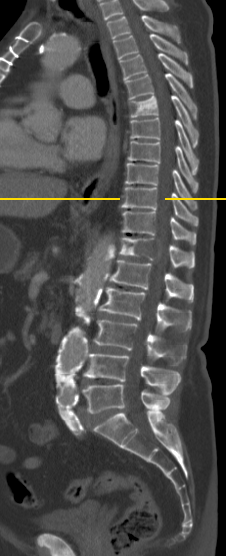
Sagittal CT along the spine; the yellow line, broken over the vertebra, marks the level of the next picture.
The slice is at T10.
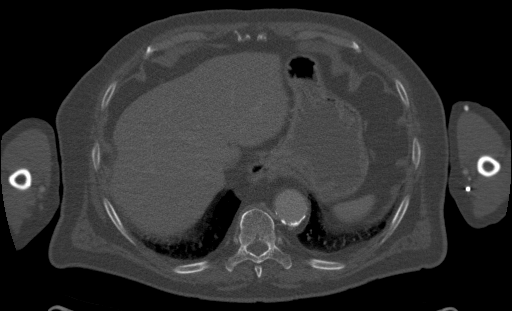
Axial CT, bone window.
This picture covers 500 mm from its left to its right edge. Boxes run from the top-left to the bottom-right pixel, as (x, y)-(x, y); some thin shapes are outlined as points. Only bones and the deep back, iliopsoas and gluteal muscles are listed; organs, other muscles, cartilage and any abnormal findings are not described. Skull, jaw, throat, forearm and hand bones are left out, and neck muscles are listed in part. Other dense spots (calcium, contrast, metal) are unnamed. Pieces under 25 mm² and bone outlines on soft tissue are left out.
Part of T9 at (255, 266)-(260, 277). T10 vertebra at (226, 209)-(291, 271). Left 7th rib: (395, 80)-(408, 105). The left 8th rib is at (412, 138)-(419, 168). Left 9th rib: (380, 197)-(408, 243). Left 10th rib: (307, 260)-(344, 270). Right 7th rib: (101, 83)-(114, 108). Right 8th rib at (92, 143)-(99, 169). Right 9th rib: (104, 198)-(134, 243). The right 10th rib is at (174, 261)-(209, 273). The left humerus is at (476, 154)-(500, 177). Right humerus: (8, 167)-(31, 190). Left deep back muscles at (263, 263)-(316, 283). The right deep back muscles are at (203, 264)-(253, 283).